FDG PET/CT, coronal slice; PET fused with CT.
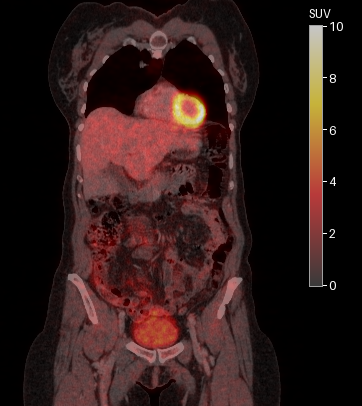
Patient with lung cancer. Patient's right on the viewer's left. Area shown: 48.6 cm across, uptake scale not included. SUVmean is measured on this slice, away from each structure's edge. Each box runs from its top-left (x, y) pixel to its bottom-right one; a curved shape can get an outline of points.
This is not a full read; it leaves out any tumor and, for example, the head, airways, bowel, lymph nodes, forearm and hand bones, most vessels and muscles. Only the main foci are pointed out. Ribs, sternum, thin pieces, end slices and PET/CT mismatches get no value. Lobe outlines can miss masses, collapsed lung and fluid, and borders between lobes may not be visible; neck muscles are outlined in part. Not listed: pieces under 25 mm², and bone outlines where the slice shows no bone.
The plane lies in the front part of the trunk.
Urinary bladder (134, 318) to (176, 347): peak SUV 5.0 in this picture. Gallbladder, (106, 163) to (120, 174) and (120, 185) to (127, 194), SUVmean 1.4, below the liver. The liver is at (80, 113) to (200, 199), SUVmean 2.4. The left lower lobe is at (206, 111) to (228, 128). Right middle lobe (84, 75) to (146, 114): SUVmean 0.4, well below the liver. The left upper lobe is at (162, 40) to (225, 115), SUVmean 0.4, well below the liver. Right upper lobe, (92, 45) to (160, 87), SUVmean 0.3, well below the liver. Pancreas, (133, 171) to (167, 200) and (162, 162) to (169, 165), SUVmean 1.1, below the liver. The stomach is at (171, 146) to (199, 159), SUVmean 1.1, below the liver. Myocardium, (172, 94) to (205, 123), SUVmean 8.1, well above the liver. Left ventricle, (179, 98) to (200, 120), SUVmean 4.0, above the liver. Right ventricle, (143, 85) to (183, 125), SUVmean 2.3, similar to the liver. Left external iliac or femoral artery: (188, 316) to (194, 323). Left femoral artery at (201, 348) to (204, 351). The right external iliac artery is at (118, 310) to (124, 317). Left external iliac or femoral vein at (188, 323) to (199, 352). The right external iliac or femoral vein is at (118, 318) to (124, 333). Portal and splenic vein at (129, 151) to (133, 153). Right gluteus medius: (63, 295) to (71, 319). Left gluteus minimus at (232, 290) to (236, 298). Right gluteus minimus (71, 284) to (83, 320): SUVmean 1.0. Left iliopsoas, (197, 286) to (225, 352), SUVmean 1.2. The right iliopsoas is at (84, 292) to (116, 359), SUVmean 1.2. The left ilium is at outline (233, 277) (241, 279) (236, 284) (228, 301) (224, 304) (222, 316) (218, 318) (217, 312) (225, 297) (227, 282), SUVmean 1.8. The left pubic bone is at (157, 342) to (183, 362), SUVmean 1.8. Right ilium outline (70, 273) (75, 273) (81, 278) (94, 308) (97, 322) (92, 322) (88, 317) (78, 287) (68, 279) (68, 274): SUVmean 1.5. Right pubic bone (126, 342) to (155, 362): SUVmean 1.6. Sternum: (150, 30) to (166, 57). Right ribs at (123, 38) to (131, 43) and (102, 55) to (108, 62) and (90, 69) to (95, 74) and (84, 81) to (86, 89) and (82, 103) to (84, 112) and (79, 124) to (83, 129) and (76, 145) to (79, 159) and (77, 175) to (81, 181). Left ribs: (188, 36) to (195, 43) and (208, 55) to (213, 61) and (218, 69) to (222, 74) and (223, 83) to (227, 92) and (226, 103) to (230, 110) and (229, 123) to (232, 129) and (230, 154) to (232, 167) and (229, 181) to (233, 187).
Increased uptake in or close to the urinary bladder lies at (137, 310) to (174, 344) and (172, 329) to (174, 332); brightest of these: peak SUV 5.0 in this picture.